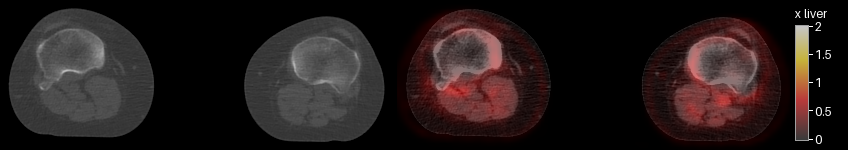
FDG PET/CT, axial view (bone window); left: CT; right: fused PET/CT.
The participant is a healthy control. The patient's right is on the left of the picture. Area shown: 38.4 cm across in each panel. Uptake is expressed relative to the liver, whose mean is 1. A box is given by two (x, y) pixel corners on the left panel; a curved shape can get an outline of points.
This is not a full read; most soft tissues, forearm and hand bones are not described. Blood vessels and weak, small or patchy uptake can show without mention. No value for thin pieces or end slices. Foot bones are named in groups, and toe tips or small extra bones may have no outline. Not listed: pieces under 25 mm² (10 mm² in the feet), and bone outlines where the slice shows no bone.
Level of the knees.
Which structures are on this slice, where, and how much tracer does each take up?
[{"structure": "right fibula", "location": "(39, 78)-(52, 89)"}, {"structure": "left tibia", "location": "(291, 37)-(359, 92)", "uptake": "about 0.1 x liver"}, {"structure": "right tibia", "location": "(37, 28)-(104, 83)", "uptake": "about 0.1 x liver"}]